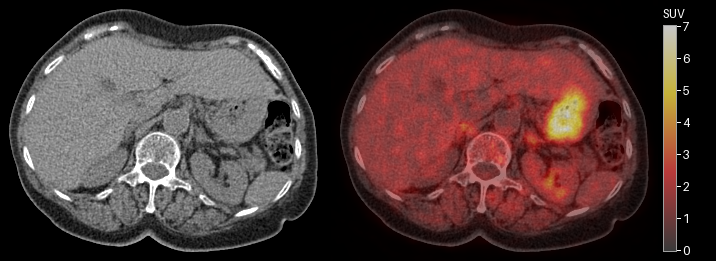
FDG PET/CT, axial slice; CT on the left, PET fused with CT on the right.
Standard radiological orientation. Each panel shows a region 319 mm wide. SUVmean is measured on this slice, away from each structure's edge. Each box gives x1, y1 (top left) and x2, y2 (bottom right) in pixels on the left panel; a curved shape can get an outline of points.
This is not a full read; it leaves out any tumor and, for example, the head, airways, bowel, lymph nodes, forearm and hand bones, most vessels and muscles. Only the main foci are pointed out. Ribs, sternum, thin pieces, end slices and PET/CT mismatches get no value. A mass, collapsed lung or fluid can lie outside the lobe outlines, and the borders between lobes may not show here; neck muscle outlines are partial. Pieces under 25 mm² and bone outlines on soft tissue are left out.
Abdomen.
Left adrenal at x1=196 y1=131 x2=205 y2=141. The right adrenal is at x1=123 y1=122 x2=136 y2=141. Left kidney x1=191 y1=153 x2=247 y2=203: mean SUV 2.2, above the liver. The right kidney is at x1=83 y1=150 x2=127 y2=186, mean SUV 1.6, similar to the liver. Liver, x1=28 y1=36 x2=275 y2=189, mean SUV 1.7. The pancreas is at x1=245 y1=153 x2=262 y2=170. The spleen is at x1=245 y1=171 x2=287 y2=204, mean SUV 1.6, similar to the liver. The stomach with its contents is at x1=211 y1=93 x2=267 y2=143, mean SUV 4.8, well above the liver. Aorta x1=163 y1=110 x2=189 y2=133: mean SUV 1.3, below the liver. IVC, x1=131 y1=105 x2=158 y2=121, mean SUV 1.4, below the liver. Portal or splenic vein at x1=223 y1=148 x2=233 y2=153. Left paraspinal muscles, x1=157 y1=191 x2=213 y2=230, mean SUV 1.5. Right paraspinal muscles x1=79 y1=188 x2=145 y2=227: mean SUV 1.2. Vertebra, outline 156,131 172,137 178,145 179,160 173,168 173,175 189,184 190,189 181,186 171,189 165,184 157,184 153,193 155,209 148,212 150,184 137,181 135,186 131,186 119,177 134,170 137,144 146,134, mean SUV 2.0. The right ribs are at x1=45 y1=56 x2=64 y2=72 and x1=26 y1=94 x2=35 y2=112 and x1=23 y1=147 x2=33 y2=167 and x1=54 y1=190 x2=70 y2=200 and x1=97 y1=190 x2=110 y2=198. Left ribs at x1=265 y1=57 x2=279 y2=76 and x1=291 y1=101 x2=299 y2=115 and x1=296 y1=139 x2=299 y2=156 and x1=276 y1=181 x2=290 y2=200 and x1=200 y1=196 x2=213 y2=204 and x1=236 y1=207 x2=258 y2=215.